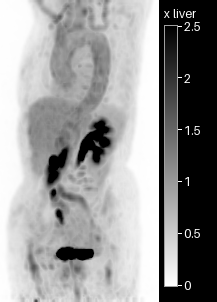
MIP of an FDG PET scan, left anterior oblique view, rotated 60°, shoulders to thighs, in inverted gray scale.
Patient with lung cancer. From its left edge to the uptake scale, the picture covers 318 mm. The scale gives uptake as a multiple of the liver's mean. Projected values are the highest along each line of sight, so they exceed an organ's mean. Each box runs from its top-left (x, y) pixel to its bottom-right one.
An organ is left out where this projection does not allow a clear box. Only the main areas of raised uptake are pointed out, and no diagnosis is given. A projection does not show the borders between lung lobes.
| Structure | Location | Uptake |
|---|---|---|
| liver | (24, 95) to (88, 177) | projected value about 1.1 x the liver's mean |
| left kidney | (76, 119) to (114, 170) | peak above 2.5 times the liver's mean, the top of the scale |
| right kidney | (39, 144) to (71, 195) | peak above 2.5 times the liver's mean, the top of the scale |
| urinary bladder | (50, 246) to (94, 262) | peak above 2.5 times the liver's mean, the top of the scale |
Focal uptake in the lower neck or upper chest, right of the midline, at (57, 14) to (63, 20): peak uptake 1.6 times the liver's mean.
Further areas of uptake project over the abdomen or pelvis at (55, 246) to (68, 257), (56, 209) to (63, 222) and (50, 189) to (56, 197); brightest of these: peak above 2.5 times the liver's mean, the top of the scale.